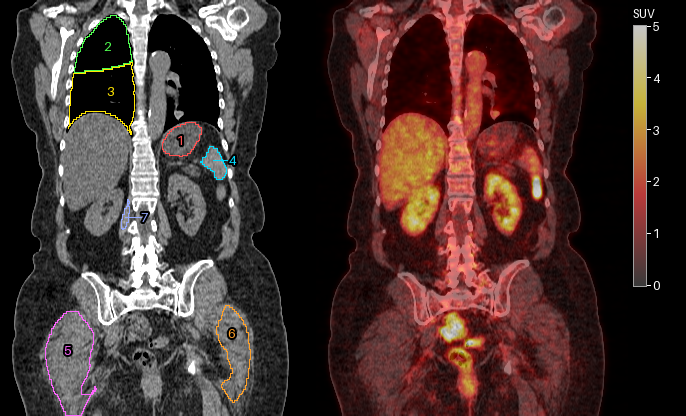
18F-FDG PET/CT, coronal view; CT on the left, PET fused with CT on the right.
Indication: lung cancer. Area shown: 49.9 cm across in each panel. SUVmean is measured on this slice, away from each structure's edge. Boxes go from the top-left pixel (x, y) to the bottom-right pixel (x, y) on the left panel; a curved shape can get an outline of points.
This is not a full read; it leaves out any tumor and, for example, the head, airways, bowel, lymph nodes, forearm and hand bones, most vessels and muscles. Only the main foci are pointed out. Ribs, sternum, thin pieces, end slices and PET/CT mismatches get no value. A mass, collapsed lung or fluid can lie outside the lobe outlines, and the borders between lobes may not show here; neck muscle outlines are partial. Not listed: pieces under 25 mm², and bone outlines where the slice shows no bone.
The plane lies in the back part of the trunk.
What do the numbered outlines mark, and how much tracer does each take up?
1: stomach with its contents, mean SUV 1.3
2: upper lobe of the right lung, mean SUV 0.5
3: lower lobe of the right lung, mean SUV 0.7
4: spleen, mean SUV 2.2
5: right gluteus maximus, mean SUV 0.6
6: left gluteus maximus, mean SUV 0.8
7: right psoas muscle
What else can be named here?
Right adrenal: (124, 165) to (126, 170)
Left kidney: (167, 174) to (205, 235); mean SUV 3.2
Right kidney: (84, 187) to (123, 235); mean SUV 3.4
Liver: (63, 112) to (128, 211); mean SUV 2.6
Lower lobe of the left lung: (164, 82) to (218, 130) and (168, 101) to (170, 104); mean SUV 0.7
Upper lobe of the left lung: (148, 15) to (215, 87); mean SUV 0.5
Pancreas: (183, 167) to (199, 175)
Aorta: (148, 51) to (170, 140); mean SUV 2.1
Portal or splenic vein: (186, 163) to (192, 166)
Pulmonary artery: (169, 73) to (178, 80)
Left gluteus medius: (195, 268) to (225, 327); mean SUV 0.7
Right gluteus medius: (71, 277) to (95, 319); mean SUV 0.7
Left psoas muscle: (158, 204) to (170, 241); mean SUV 1.1
Left iliac bone: outline (207, 259) (211, 259) (213, 263) (210, 267) (204, 269) (194, 281) (192, 287) (192, 312) (189, 316) (181, 316) (178, 314) (177, 304) (179, 299) (178, 290) (183, 280) (183, 275) (191, 266) (200, 260); mean SUV 1.2
Left ischium: (188, 360) to (195, 374)
Right iliac bone: outline (82, 272) (92, 272) (104, 285) (107, 285) (109, 289) (107, 292) (109, 310) (114, 319) (111, 323) (106, 325) (99, 321) (96, 292) (92, 285) (80, 274); mean SUV 1.2
Sacrum: (110, 279) to (179, 318) and (118, 279) to (140, 289); mean SUV 1.3
Left clavicle: (199, 4) to (222, 18); mean SUV 1.1
Right clavicle: (66, 6) to (73, 12)
Left humerus: (226, 6) to (248, 31); mean SUV 0.5
Left scapula: (205, 13) to (236, 40) and (223, 0) to (234, 6); mean SUV 1.1
Right scapula: outline (60, 26) (64, 26) (68, 30) (71, 28) (73, 33) (64, 41) (55, 93) (52, 96) (52, 67) (60, 55) (62, 44) and (44, 6) to (62, 18); mean SUV 1.1
Vertebrae (parts of 16 levels): (147, 0) to (154, 1) and (117, 0) to (133, 10) and (147, 0) to (162, 10) and (127, 11) to (148, 27) and (131, 28) to (146, 40) and (133, 41) to (146, 53) and (133, 54) to (145, 68) and (135, 69) to (143, 80) and (134, 116) to (143, 125) and (133, 126) to (147, 140) and (133, 141) to (153, 156) and (131, 157) to (156, 173) and (131, 178) to (157, 194) and (132, 199) to (156, 213) and (151, 219) to (156, 229) and (129, 221) to (135, 231) and (122, 236) to (143, 263) and (146, 236) to (161, 261) and outline (154, 255) (156, 255) (156, 261) (159, 264) (165, 262) (167, 265) (163, 269) (155, 267) (152, 276) (144, 267) (139, 280) (137, 278) (135, 280) (134, 278) (129, 278) (130, 274) (135, 274) (135, 270) (130, 269) (133, 262) (140, 262) (141, 266) (143, 264) (145, 266) (149, 262) (152, 264); mean SUV 2.0
Right ribs: (119, 13) to (126, 18) and (88, 21) to (97, 29) and (77, 37) to (81, 46) and (70, 52) to (75, 59) and (68, 66) to (73, 74) and (65, 81) to (70, 89) and (65, 96) to (69, 106) and (63, 116) to (67, 126) and (60, 139) to (64, 149) and (58, 165) to (62, 175) and (60, 197) to (62, 205)
Left ribs: (151, 15) to (154, 20) and (192, 26) to (199, 33) and (204, 37) to (209, 44) and (211, 52) to (215, 59) and (214, 66) to (219, 74) and (218, 82) to (222, 91) and (218, 99) to (223, 108) and (218, 118) to (221, 128) and (222, 139) to (227, 149) and (228, 169) to (231, 177) and (230, 199) to (232, 207)
On PET there is increased uptake at (174, 176) to (182, 185), (188, 219) to (193, 224) and (196, 208) to (200, 213), in or next to the left kidney (brightest of these: SUV up to 4.8 here). On PET there is increased uptake at (93, 217) to (101, 224) and (113, 195) to (118, 200), in or next to the right kidney (brightest of these: SUV up to 4.9 here).
There is also increased uptake at (143, 350) to (146, 353) (SUV up to 4.5 here), outside the named organs. Uptake is also increased at (124, 315) to (145, 338), (216, 178) to (224, 196) and (150, 339) to (159, 344) (brightest of these: peak above the display maximum of SUV 5).